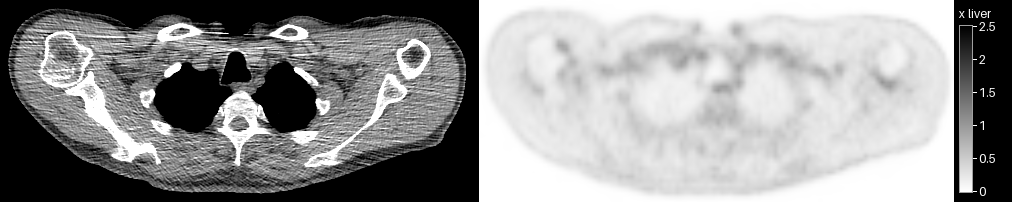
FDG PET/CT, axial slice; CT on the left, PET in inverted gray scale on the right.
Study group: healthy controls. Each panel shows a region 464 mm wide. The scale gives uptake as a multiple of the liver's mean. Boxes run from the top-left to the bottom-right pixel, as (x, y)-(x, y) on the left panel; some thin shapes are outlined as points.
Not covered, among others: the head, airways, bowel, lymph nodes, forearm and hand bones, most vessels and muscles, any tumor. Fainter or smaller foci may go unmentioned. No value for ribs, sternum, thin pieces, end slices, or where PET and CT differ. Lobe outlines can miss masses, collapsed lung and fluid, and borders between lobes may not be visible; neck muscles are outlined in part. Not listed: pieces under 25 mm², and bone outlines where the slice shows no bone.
Level of the thoracic inlet.
On this slice:
- Upper lobe of the left lung: (254, 66)-(312, 128); about 0.2 x liver
- Upper lobe of the right lung: (158, 66)-(229, 126); about 0.2 x liver
- Left lobe of the thyroid: (241, 43)-(261, 63); about 0.6 x liver
- Right lobe of the thyroid: (218, 44)-(234, 57)
- Left paraspinal muscles: (244, 136)-(274, 161); about 0.4 x liver
- Right paraspinal muscles: (200, 136)-(232, 160); about 0.5 x liver
- Left clavicle: (271, 25)-(308, 39); about 0.2 x liver
- Right clavicle: (157, 24)-(201, 42); about 0.1 x liver
- Left humerus: (397, 39)-(430, 86); about 0.2 x liver
- Right humerus: (39, 31)-(92, 88); about 0.2 x liver
- Left scapula: outline (387, 74) (396, 75) (401, 80) (406, 87) (404, 96) (389, 103) (371, 125) (345, 145) (335, 162) (306, 165) (312, 156) (334, 148) (368, 122); about 0.4 x liver
- Right scapula: outline (87, 71) (92, 72) (94, 81) (102, 90) (106, 108) (118, 129) (135, 142) (150, 142) (158, 162) (151, 152) (140, 153) (130, 161) (113, 155) (117, 148) (114, 138) (88, 115) (85, 102) (79, 95) (66, 92); about 0.4 x liver
- Vertebrae (parts of two levels): (229, 93)-(248, 98) and outline (230, 101) (252, 102) (256, 107) (256, 126) (268, 132) (253, 134) (243, 142) (239, 164) (235, 163) (235, 145) (218, 130) (226, 127) (239, 133) (250, 124) (242, 115) (224, 123) (224, 108); about 0.6 x liver
- Right ribs: (164, 62)-(180, 75) and (140, 88)-(154, 106) and (152, 121)-(168, 134)
- Left ribs: (295, 67)-(317, 84) and (317, 99)-(329, 114) and (258, 107)-(264, 117) and (293, 132)-(317, 143)